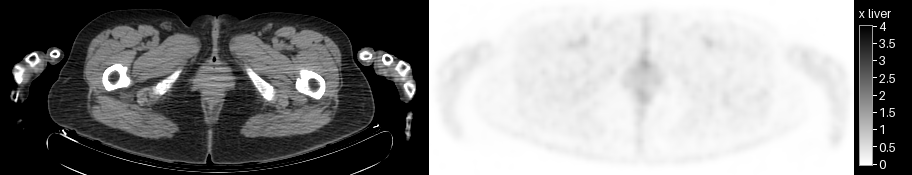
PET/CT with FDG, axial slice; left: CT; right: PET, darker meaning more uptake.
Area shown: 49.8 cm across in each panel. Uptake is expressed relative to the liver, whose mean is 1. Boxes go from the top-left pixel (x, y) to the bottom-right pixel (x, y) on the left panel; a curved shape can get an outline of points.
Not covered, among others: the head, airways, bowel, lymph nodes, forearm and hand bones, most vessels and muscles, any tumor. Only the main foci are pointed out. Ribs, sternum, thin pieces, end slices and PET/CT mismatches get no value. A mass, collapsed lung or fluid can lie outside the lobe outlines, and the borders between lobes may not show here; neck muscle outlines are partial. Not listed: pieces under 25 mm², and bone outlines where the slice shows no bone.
Pelvic level.
| Structure | Location | Uptake |
|---|---|---|
| left gluteus maximus | (244, 106) to (330, 137) | about 0.2 x liver |
| right gluteus maximus | (91, 97) to (174, 136) | about 0.2 x liver |
| left ischiopubic ramus and ischium | outline (246, 67) (272, 87) (274, 93) (271, 100) (263, 97) (246, 72) | - |
| right ischiopubic ramus and ischium | (153, 71) to (180, 95) | - |
| left femur | (296, 69) to (325, 98) | about 0.3 x liver |
| right femur | (102, 64) to (130, 90) | about 0.3 x liver |